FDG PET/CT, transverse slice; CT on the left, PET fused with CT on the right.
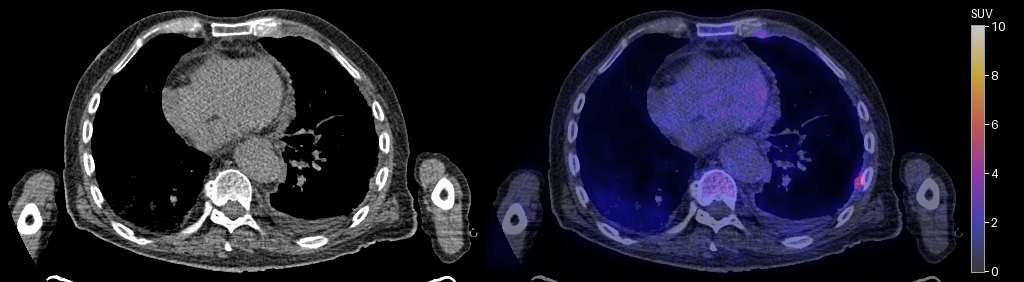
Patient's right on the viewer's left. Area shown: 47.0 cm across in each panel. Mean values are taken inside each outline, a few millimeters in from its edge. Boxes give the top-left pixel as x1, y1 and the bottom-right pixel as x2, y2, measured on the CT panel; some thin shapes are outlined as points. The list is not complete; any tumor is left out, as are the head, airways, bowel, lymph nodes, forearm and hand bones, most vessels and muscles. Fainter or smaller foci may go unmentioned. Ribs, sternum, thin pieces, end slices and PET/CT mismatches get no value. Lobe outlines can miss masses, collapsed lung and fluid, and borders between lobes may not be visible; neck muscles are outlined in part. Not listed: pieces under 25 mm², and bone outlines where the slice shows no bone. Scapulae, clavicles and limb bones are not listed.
Chest.
[{"structure": "lower lobe of the left lung", "location": "x1=271 y1=115 x2=378 y2=232", "uptake": "mean SUV 0.8"}, {"structure": "lower lobe of the right lung", "location": "x1=93 y1=113 x2=209 y2=232", "uptake": "mean SUV 0.8"}, {"structure": "middle lobe of the right lung", "location": "x1=96 y1=33 x2=199 y2=131", "uptake": "mean SUV 0.6"}, {"structure": "upper lobe of the left lung", "location": "x1=262 y1=36 x2=370 y2=131", "uptake": "mean SUV 0.6"}, {"structure": "heart muscle", "location": "outline 257,53 273,56 286,78 283,114 264,126 257,123 273,106 277,92 276,76 264,63 248,66 238,86 216,108 214,105 234,67 245,56", "uptake": "mean SUV 1.8"}, {"structure": "left atrium", "location": "x1=202 y1=113 x2=255 y2=148", "uptake": "mean SUV 1.5"}, {"structure": "right atrium", "location": "x1=157 y1=86 x2=212 y2=140", "uptake": "mean SUV 1.5"}, {"structure": "left ventricle", "location": "x1=217 y1=64 x2=276 y2=123", "uptake": "mean SUV 2.0"}, {"structure": "right ventricle", "location": "x1=187 y1=52 x2=243 y2=106", "uptake": "mean SUV 1.4"}, {"structure": "aorta", "location": "x1=236 y1=141 x2=286 y2=182", "uptake": "mean SUV 1.6"}, {"structure": "left paraspinal muscles", "location": "x1=234 y1=229 x2=287 y2=252", "uptake": "mean SUV 0.8"}, {"structure": "right paraspinal muscles", "location": "x1=179 y1=227 x2=224 y2=252", "uptake": "mean SUV 0.8"}, {"structure": "sternum", "location": "x1=211 y1=21 x2=253 y2=35"}, {"structure": "vertebrae (parts of two levels)", "location": "x1=211 y1=169 x2=250 y2=209 and outline 213,213 216,217 223,215 231,221 249,213 252,219 266,230 266,234 260,234 258,229 247,223 242,223 230,231 227,226 211,220 and x1=225 y1=243 x2=230 y2=249", "uptake": "mean SUV 2.5"}, {"structure": "right ribs", "location": "x1=114 y1=39 x2=142 y2=72 and x1=90 y1=95 x2=99 y2=112 and x1=83 y1=123 x2=92 y2=142 and x1=85 y1=155 x2=93 y2=175 and x1=91 y1=187 x2=102 y2=206 and x1=183 y1=203 x2=212 y2=233 and x1=113 y1=223 x2=152 y2=243"}, {"structure": "left ribs", "location": "x1=333 y1=50 x2=360 y2=79 and x1=373 y1=103 x2=383 y2=120 and x1=381 y1=133 x2=389 y2=152 and x1=376 y1=169 x2=387 y2=189 and x1=351 y1=207 x2=367 y2=226 and x1=296 y1=237 x2=326 y2=247"}]
Focal uptake in the chest, left of the midline, next to a left rib and the lower lobe of the left lung, at x1=370 y1=174 x2=378 y2=187: SUV up to 5.1 here.